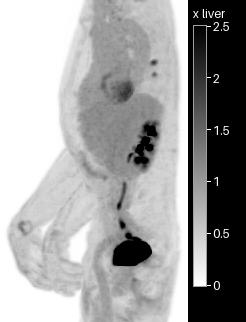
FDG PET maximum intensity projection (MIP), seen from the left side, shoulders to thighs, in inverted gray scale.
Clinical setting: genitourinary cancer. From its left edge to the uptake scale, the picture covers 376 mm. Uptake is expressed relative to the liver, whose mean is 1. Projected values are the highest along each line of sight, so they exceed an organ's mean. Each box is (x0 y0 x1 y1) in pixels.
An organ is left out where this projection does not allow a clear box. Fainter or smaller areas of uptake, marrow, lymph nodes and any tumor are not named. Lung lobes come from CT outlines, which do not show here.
Visible uptake, head to foot:
- Heart: (75 58 136 112); up to 2.0 x liver
- Liver: (76 94 163 181); around 1.1 on the scale as projected
- Bladder: (96 232 152 269); peak above the display maximum of 2.5 x liver
- Kidney region: (128 115 161 174); peak above the display maximum of 2.5 x liver
Focal uptake at the level of the chest, at (150 60 157 66): up to 2.0 x liver.
Further areas of uptake project over the abdomen or pelvis at (119 220 125 228); peak above the display maximum of 2.5 x liver.